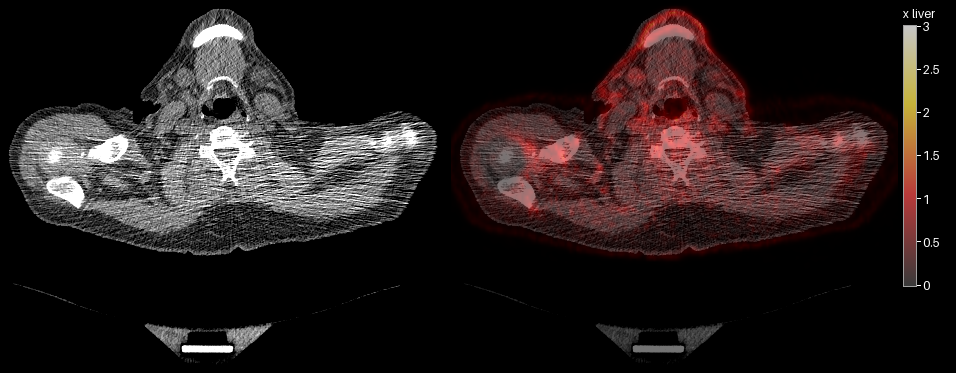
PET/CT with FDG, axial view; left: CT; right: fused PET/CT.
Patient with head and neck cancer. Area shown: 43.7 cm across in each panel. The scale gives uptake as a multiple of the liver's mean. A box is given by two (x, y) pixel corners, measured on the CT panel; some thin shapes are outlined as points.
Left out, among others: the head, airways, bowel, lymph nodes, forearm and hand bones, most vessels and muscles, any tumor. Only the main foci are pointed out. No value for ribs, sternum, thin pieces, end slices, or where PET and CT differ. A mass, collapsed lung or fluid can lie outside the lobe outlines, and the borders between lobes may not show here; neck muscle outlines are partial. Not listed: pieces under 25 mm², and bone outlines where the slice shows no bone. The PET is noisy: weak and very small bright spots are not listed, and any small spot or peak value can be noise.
Level of the middle cervical spine.
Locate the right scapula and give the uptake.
At (47, 151)-(83, 206); about 0.3 x liver.
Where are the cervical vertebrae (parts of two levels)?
At (213, 127)-(233, 137) and outline (236, 133) (242, 136) (241, 143) (252, 142) (253, 155) (237, 161) (233, 180) (224, 178) (220, 167) (209, 157) (201, 156) (199, 148) (211, 146) (212, 137) (222, 142).
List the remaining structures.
Left scapula: (402, 133)-(417, 147)
Left paraspinal muscles (part): (240, 168)-(264, 190); about 0.4 x liver
Right humerus: (45, 145)-(68, 170)
Right clavicle: (79, 135)-(128, 162); about 0.7 x liver
Right paraspinal muscles (part): (199, 179)-(209, 187)
Left clavicle: (361, 134)-(392, 147)